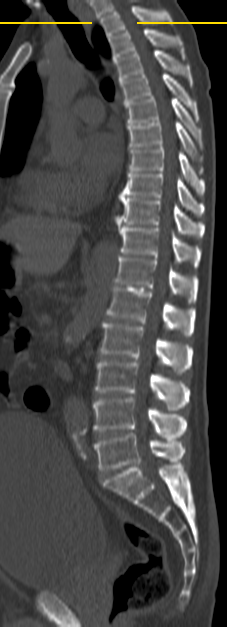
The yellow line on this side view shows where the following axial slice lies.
Level: T2.
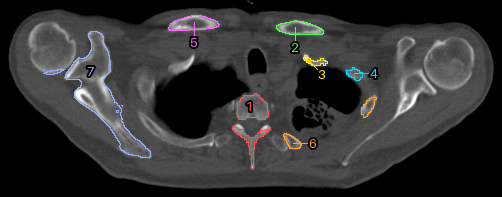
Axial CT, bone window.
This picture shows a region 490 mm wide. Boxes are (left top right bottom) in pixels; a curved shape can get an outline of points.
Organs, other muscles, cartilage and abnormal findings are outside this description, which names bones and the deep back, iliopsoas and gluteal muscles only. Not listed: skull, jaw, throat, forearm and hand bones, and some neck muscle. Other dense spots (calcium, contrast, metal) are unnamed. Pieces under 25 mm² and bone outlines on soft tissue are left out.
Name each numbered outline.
1: T2 vertebra
2: left clavicle
3: left 1st rib
4: left 2nd rib
5: right clavicle
6: left 3rd rib
7: right scapula
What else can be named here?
Part of T3: (271 135 287 151) and (215 133 230 145) and (235 124 242 128) and (260 126 268 129)
Right 1st rib: (169 55 193 72)
Right 2nd rib: (138 77 154 102)
Right 3rd rib: outline 140,112 174,137 194,140 214,134 214,143 189,148 166,142 144,125 138,114
Left humerus: (423 36 474 90)
Right humerus: (28 22 76 72)
Left scapula: outline 404,37 414,41 404,56 404,64 421,67 436,93 421,93 414,106 363,143 343,164 354,146 380,128 395,111 396,53 398,42
Left deep back muscles: (257 141 285 166)
Right deep back muscles: (212 138 245 163)